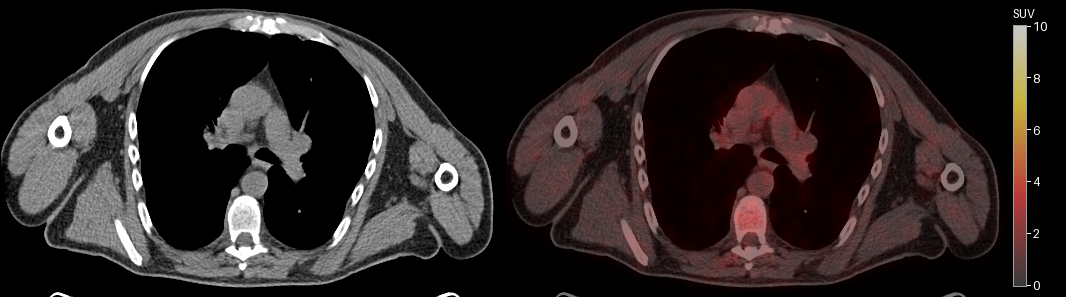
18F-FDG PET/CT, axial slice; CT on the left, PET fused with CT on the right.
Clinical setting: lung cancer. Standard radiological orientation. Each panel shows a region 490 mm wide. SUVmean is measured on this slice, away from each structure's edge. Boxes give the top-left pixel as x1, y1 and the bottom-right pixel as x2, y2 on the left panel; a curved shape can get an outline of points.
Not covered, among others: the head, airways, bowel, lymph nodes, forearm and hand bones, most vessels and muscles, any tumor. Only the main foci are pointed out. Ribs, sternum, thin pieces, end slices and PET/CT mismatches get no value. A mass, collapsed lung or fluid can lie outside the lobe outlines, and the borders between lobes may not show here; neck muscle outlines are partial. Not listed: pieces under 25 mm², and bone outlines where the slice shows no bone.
Thoracic level.
Left lower lobe x1=264 y1=166 x2=344 y2=248: SUVmean 0.5. The right lower lobe is at x1=146 y1=155 x2=250 y2=248, SUVmean 0.4. Left upper lobe, x1=269 y1=34 x2=374 y2=205, SUVmean 0.3. The right upper lobe is at x1=137 y1=29 x2=270 y2=185, SUVmean 0.3. Aorta x1=231 y1=83 x2=271 y2=118 and x1=241 y1=171 x2=268 y2=196: SUVmean 1.4. The pulmonary artery is at x1=264 y1=108 x2=302 y2=178 and x1=221 y1=134 x2=239 y2=142, SUVmean 1.2. Left deep back muscles, x1=249 y1=256 x2=287 y2=271, SUVmean 0.8. Right deep back muscles x1=204 y1=254 x2=236 y2=270: SUVmean 1.4. The left humerus is at x1=435 y1=163 x2=457 y2=190, SUVmean 0.6. Right humerus x1=48 y1=115 x2=71 y2=146: SUVmean 0.6. Right scapula at outline 117,219 141,257 139,264 131,258 118,234 115,224. The sternum is at x1=247 y1=17 x2=281 y2=33. Vertebrae (parts of two levels), x1=226 y1=197 x2=267 y2=259 and x1=240 y1=263 x2=245 y2=268, SUVmean 2.5. Right ribs: x1=141 y1=42 x2=170 y2=82 and x1=129 y1=114 x2=136 y2=139 and x1=129 y1=146 x2=137 y2=162 and x1=134 y1=169 x2=142 y2=190 and x1=138 y1=203 x2=151 y2=233. Left ribs at x1=315 y1=34 x2=331 y2=45 and x1=365 y1=77 x2=377 y2=105 and x1=374 y1=129 x2=380 y2=153 and x1=365 y1=160 x2=374 y2=178 and x1=352 y1=185 x2=362 y2=204 and x1=331 y1=219 x2=348 y2=245.